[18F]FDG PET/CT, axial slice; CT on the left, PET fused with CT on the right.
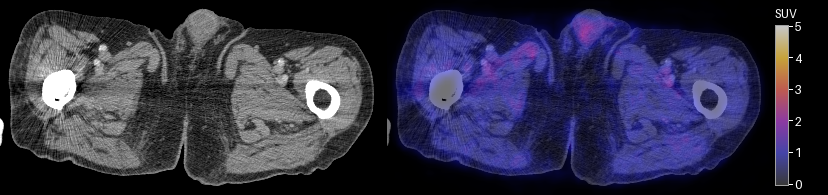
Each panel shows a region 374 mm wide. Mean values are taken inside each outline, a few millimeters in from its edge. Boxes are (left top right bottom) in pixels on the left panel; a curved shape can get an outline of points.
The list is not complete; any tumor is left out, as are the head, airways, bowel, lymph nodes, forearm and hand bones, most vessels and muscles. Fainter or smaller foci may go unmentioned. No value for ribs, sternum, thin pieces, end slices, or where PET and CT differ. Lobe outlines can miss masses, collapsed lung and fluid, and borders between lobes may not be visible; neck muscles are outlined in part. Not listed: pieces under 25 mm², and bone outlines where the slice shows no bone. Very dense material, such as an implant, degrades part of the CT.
Upper thighs.
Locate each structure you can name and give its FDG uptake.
| Structure | Location | Uptake |
|---|---|---|
| left gluteus maximus | (234 127 322 169) | SUVmean 1.0 |
| right gluteus maximus | (49 121 128 163) | SUVmean 0.8 |
| left femur | (305 80 340 119) | SUVmean 0.5 |
| right femur | (42 69 75 110) | SUVmean 0.3 |